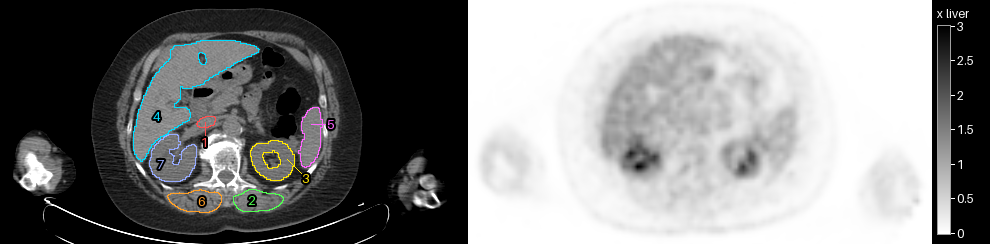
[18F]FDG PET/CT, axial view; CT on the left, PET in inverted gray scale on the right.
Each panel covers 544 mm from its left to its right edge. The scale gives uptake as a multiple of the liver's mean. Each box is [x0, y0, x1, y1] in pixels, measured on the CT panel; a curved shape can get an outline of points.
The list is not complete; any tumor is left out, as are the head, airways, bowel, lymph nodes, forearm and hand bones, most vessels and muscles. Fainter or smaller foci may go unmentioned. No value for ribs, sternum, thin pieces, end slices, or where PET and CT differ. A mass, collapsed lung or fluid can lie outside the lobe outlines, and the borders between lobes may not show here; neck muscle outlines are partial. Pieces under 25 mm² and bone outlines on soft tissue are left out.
Abdominal level.
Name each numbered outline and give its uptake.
1: inferior vena cava
2: left deep back muscles, mean uptake 0.3 times the liver's
3: left kidney, mean uptake 1.4 times the liver's
4: liver, here 1.0 times the whole liver's mean
5: spleen, mean uptake 0.8 times the liver's
6: right deep back muscles, mean uptake 0.4 times the liver's
7: right kidney, mean uptake 1.6 times the liver's
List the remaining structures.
Pancreas: [206, 86, 241, 112]
Stomach: [211, 63, 251, 88]; mean uptake 1.0 times the liver's
Aorta: [222, 117, 241, 135]; mean uptake 0.9 times the liver's
Portal and splenic vein: [225, 98, 237, 106]
Right psoas: [202, 164, 208, 174]
Right humerus: [23, 153, 51, 186]; mean uptake 0.2 times the liver's
Vertebra: outline 220,142 228,142 238,151 238,175 254,187 245,186 238,191 233,185 195,186 212,177 213,168 209,155 214,145; mean uptake 0.7 times the liver's
Right ribs: [127, 121, 131, 131] and [136, 163, 144, 175] and [161, 184, 170, 189]
Left ribs: [304, 164, 316, 178] and [276, 185, 286, 189]
Increased uptake in or close to the left kidney lies at [272, 165, 276, 170] and [281, 153, 285, 160]; highest among them: peak uptake 2.3 times the liver's mean. Increased uptake in or close to the right kidney lies at [158, 150, 168, 158] and [166, 151, 189, 170]; highest among them: peak above 3 times the liver's mean, the top of the scale.